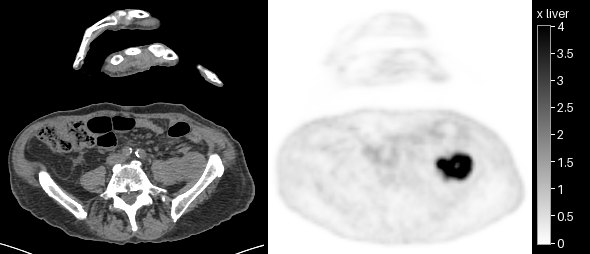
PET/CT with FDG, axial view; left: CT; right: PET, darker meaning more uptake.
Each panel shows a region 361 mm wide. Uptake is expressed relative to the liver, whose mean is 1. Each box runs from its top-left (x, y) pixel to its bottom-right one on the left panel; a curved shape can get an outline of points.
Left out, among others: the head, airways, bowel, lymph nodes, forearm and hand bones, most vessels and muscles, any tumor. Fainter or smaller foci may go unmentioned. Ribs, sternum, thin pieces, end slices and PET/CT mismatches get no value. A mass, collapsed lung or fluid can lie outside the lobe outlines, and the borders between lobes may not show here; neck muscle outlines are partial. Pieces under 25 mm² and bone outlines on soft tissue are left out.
Level of the iliac crests.
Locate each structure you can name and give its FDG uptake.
[{"structure": "left common iliac artery", "location": "(136, 149) to (146, 159)"}, {"structure": "right common iliac artery", "location": "(121, 147) to (131, 156)"}, {"structure": "right common iliac vein", "location": "(107, 157) to (117, 164)"}, {"structure": "left deep back muscles", "location": "(140, 210) to (170, 237)", "uptake": "mean uptake 0.3 times the liver's"}, {"structure": "right deep back muscles", "location": "(88, 208) to (129, 238)", "uptake": "mean uptake 0.3 times the liver's"}, {"structure": "left gluteus medius", "location": "outline (213, 182) (216, 182) (215, 192) (203, 203) (189, 209) (194, 200)", "uptake": "mean uptake 0.3 times the liver's"}, {"structure": "left psoas", "location": "(151, 161) to (175, 183)", "uptake": "mean uptake 0.4 times the liver's"}, {"structure": "left iliacus", "location": "(180, 177) to (197, 192)"}, {"structure": "right psoas", "location": "(81, 167) to (106, 191)", "uptake": "mean uptake 0.3 times the liver's"}, {"structure": "left ilium", "location": "outline (211, 154) (218, 155) (223, 168) (222, 173) (216, 176) (174, 221) (171, 214) (172, 200) (197, 183) (207, 167)", "uptake": "mean uptake 0.5 times the liver's"}, {"structure": "right ilium", "location": "outline (41, 171) (45, 171) (65, 195) (81, 206) (86, 214) (85, 217) (81, 219) (76, 217) (66, 206) (46, 192) (39, 182)", "uptake": "mean uptake 0.5 times the liver's"}, {"structure": "vertebra", "location": "outline (129, 164) (138, 165) (153, 186) (165, 191) (153, 195) (138, 188) (114, 193) (129, 206) (134, 205) (140, 195) (147, 200) (147, 203) (142, 204) (135, 211) (135, 230) (132, 229) (126, 210) (114, 205) (115, 198) (113, 196) (104, 198) (101, 195) (106, 191) (114, 172) (120, 166)", "uptake": "mean uptake 0.6 times the liver's"}]
There is also increased uptake at (168, 153) to (204, 179) (peak over 4 x liver, where the scale ends).